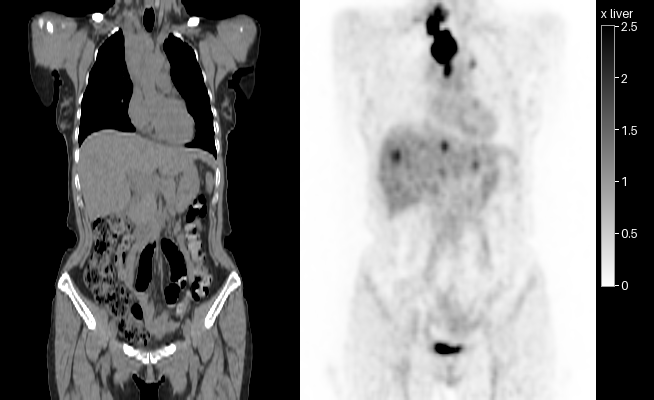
PET/CT with FDG, coronal slice; CT on the left, PET in inverted gray scale on the right.
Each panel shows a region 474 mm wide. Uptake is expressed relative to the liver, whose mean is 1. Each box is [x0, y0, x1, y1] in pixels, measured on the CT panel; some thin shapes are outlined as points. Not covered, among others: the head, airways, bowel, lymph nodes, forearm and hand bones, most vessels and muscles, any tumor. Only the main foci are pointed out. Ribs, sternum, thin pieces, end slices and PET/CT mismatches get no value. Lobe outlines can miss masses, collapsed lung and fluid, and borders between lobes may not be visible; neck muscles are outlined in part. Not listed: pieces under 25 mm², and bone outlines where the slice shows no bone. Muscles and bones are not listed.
The plane lies in the middle of the trunk.
[{"structure": "urinary bladder", "location": "[140, 341, 157, 352]", "uptake": "peak above 2.5 times the liver's mean, the top of the scale"}, {"structure": "liver", "location": "[79, 131, 200, 221]", "uptake": "here 1.0 times the whole liver's mean outside the focus"}, {"structure": "left lower lobe", "location": "[185, 116, 215, 155]", "uptake": "mean uptake 0.2 times the liver's"}, {"structure": "right lower lobe", "location": "[78, 109, 134, 143]", "uptake": "mean uptake 0.4 times the liver's"}, {"structure": "right middle lobe", "location": "[81, 87, 131, 121]", "uptake": "mean uptake 0.3 times the liver's"}, {"structure": "left upper lobe", "location": "[164, 34, 211, 124]", "uptake": "mean uptake 0.3 times the liver's"}, {"structure": "right upper lobe", "location": "[86, 31, 132, 90]", "uptake": "mean uptake 0.2 times the liver's"}, {"structure": "pancreas", "location": "[135, 178, 175, 218]", "uptake": "mean uptake 0.6 times the liver's"}, {"structure": "spleen", "location": "[205, 172, 213, 193]"}, {"structure": "stomach", "location": "[174, 162, 198, 211]", "uptake": "mean uptake 0.9 times the liver's"}, {"structure": "left thyroid lobe", "location": "[155, 0, 159, 5]"}, {"structure": "myocardium", "location": "outline 168,97 172,97 173,100 181,100 189,115 192,116 194,133 192,134 192,140 188,140 187,143 169,143 168,140 161,140 161,137 156,133 155,116 163,133 167,134 168,137 172,137 173,141 184,141 185,137 189,136 190,122 188,116 185,115 180,105 170,105 167,102"}, {"structure": "right atrium", "location": "[127, 94, 153, 130]", "uptake": "mean uptake 0.7 times the liver's"}, {"structure": "left ventricle", "location": "[155, 100, 189, 140]", "uptake": "mean uptake 0.7 times the liver's"}, {"structure": "aorta", "location": "[141, 53, 164, 105] and [152, 228, 159, 233] and [156, 219, 159, 221]", "uptake": "mean uptake 0.7 times the liver's"}, {"structure": "left external iliac or femoral artery", "location": "[185, 319, 189, 324]"}, {"structure": "right common iliac artery", "location": "[141, 237, 149, 246]"}, {"structure": "right external iliac or femoral artery", "location": "[110, 319, 114, 327]"}, {"structure": "left external iliac or femoral vein", "location": "[183, 325, 189, 343]"}, {"structure": "right external iliac or femoral vein", "location": "[111, 325, 115, 340]"}, {"structure": "pulmonary artery", "location": "[155, 72, 170, 93]", "uptake": "mean uptake 0.7 times the liver's"}]
An area of increased uptake lies in the chest, near the midline, next to the aorta, covering [125, 3, 157, 74]; peak above 2.5 times the liver's mean, the top of the scale. Focal uptake in the liver, at [95, 153, 98, 158]: peak uptake 2.2 times the liver's mean.